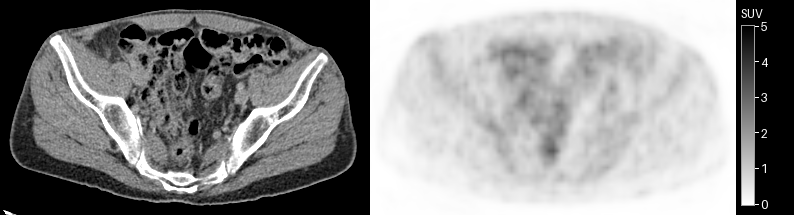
18F-FDG PET/CT, axial view; CT on the left, PET in inverted gray scale on the right.
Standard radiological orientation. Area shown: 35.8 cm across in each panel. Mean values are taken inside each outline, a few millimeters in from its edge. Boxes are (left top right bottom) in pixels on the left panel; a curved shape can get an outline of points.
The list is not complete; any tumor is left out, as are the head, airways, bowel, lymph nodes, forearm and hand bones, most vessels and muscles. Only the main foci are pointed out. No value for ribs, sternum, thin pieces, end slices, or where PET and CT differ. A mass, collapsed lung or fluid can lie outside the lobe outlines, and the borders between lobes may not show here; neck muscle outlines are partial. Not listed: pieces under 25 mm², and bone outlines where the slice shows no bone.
Pelvis.
The left iliac artery is at (236 81 244 89). The right iliac artery is at (130 60 137 68). The left iliac vein is at (235 89 247 103). Right iliac vein at (132 69 144 85). Left gluteus maximus, outline 322,140 331,141 331,148 314,162 273,172 237,188 225,186 265,158, SUVmean 0.6. Right gluteus maximus, outline 36,118 79,146 106,153 131,167 140,182 130,185 100,169 56,156 36,137, SUVmean 0.6. Left gluteus medius, outline 335,83 343,95 331,131 286,148 267,151 284,130 320,109 327,90, SUVmean 0.6. Right gluteus medius, outline 38,64 43,64 47,79 58,97 106,135 104,145 84,142 42,119 31,86 31,73, SUVmean 0.6. Left gluteus minimus, outline 322,69 331,73 332,82 317,108 298,122 275,131 278,124 288,120 307,102 312,94 313,81, SUVmean 0.6. Right gluteus minimus, outline 50,52 57,56 67,86 95,113 95,119 73,108 59,94 48,71 47,56, SUVmean 0.8. Left iliopsoas, (247 55 312 106), SUVmean 0.8. The right iliopsoas is at (73 44 129 94), SUVmean 0.8. The left ilium is at outline 321,53 326,56 326,62 315,75 303,105 276,123 266,139 244,158 235,171 228,171 233,138 239,126 253,110 274,106 284,100 295,88 302,72, SUVmean 1.1. Right ilium outline 56,35 69,49 84,82 102,95 121,98 134,116 138,130 138,156 135,160 125,157 99,113 71,89 64,64 50,43: SUVmean 1.3. Sacrum, outline 142,152 147,165 156,172 189,173 195,178 197,186 194,191 167,189 160,180 142,174 136,166 and (204 161 226 183), SUVmean 0.9.